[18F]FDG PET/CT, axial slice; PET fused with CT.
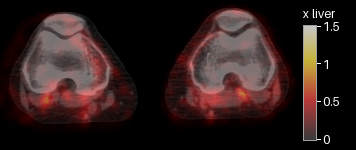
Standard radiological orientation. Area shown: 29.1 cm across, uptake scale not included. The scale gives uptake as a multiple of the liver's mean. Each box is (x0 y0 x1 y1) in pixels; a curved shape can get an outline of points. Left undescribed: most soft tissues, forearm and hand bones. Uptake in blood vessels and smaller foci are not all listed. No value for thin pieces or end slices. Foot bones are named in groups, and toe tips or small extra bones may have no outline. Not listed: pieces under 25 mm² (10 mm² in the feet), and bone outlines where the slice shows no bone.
At or near the knees.
| Structure | Location | Uptake |
|---|---|---|
| left femur | (190 28 274 93) | about 0.1 x liver |
| right femur | (23 31 109 95) | about 0.1 x liver |
| left kneecap | (217 10 251 31) | about 0.1 x liver |
| right kneecap | (45 14 83 34) | about 0.1 x liver |